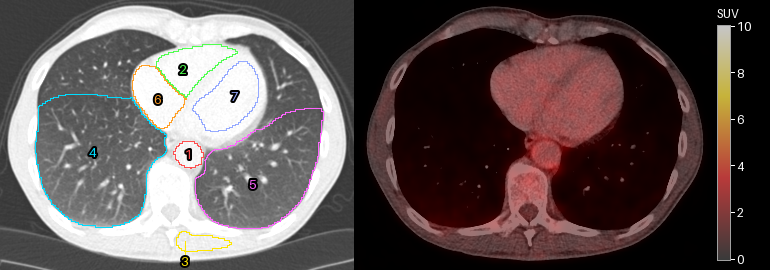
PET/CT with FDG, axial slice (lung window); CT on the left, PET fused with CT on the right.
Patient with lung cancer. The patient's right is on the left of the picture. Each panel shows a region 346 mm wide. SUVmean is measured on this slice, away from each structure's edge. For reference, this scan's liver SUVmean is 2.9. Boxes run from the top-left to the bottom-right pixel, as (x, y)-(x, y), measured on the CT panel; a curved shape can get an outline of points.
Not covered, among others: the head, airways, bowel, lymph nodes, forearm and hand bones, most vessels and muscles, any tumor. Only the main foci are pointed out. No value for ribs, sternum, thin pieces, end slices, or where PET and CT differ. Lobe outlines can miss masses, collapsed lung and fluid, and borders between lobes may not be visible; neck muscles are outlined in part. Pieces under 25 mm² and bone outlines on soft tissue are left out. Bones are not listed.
The slice passes through the chest.
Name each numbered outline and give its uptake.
1: aorta, SUVmean 2.3, below the liver
2: right ventricle, SUVmean 1.9, below the liver
3: left deep back muscles, SUVmean 1.0
4: right lower lobe, SUVmean 0.7, well below the liver
5: left lower lobe, SUVmean 0.7, well below the liver
6: right atrium, SUVmean 1.9, below the liver
7: left ventricle, SUVmean 1.9, below the liver
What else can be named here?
Right middle lobe: (38, 29)-(174, 105); SUVmean 0.3, well below the liver
Left upper lobe: outline (247, 34) (271, 38) (303, 65) (314, 81) (321, 107) (285, 111) (263, 127) (255, 128) (269, 100) (269, 77) (261, 61) (246, 47) (225, 42) (227, 38); SUVmean 0.3, well below the liver
Myocardium: outline (238, 52) (254, 55) (260, 61) (268, 78) (268, 100) (258, 119) (243, 133) (226, 140) (212, 139) (205, 131) (226, 131) (238, 125) (255, 107) (259, 97) (259, 78) (255, 68) (247, 60) (238, 60) (191, 108) (188, 107) (188, 95) (208, 72); SUVmean 1.6, below the liver
Left atrium: (181, 109)-(204, 131); SUVmean 2.0, below the liver
Inferior vena cava: (164, 121)-(172, 130)
Right deep back muscles: (124, 232)-(167, 251); SUVmean 1.0